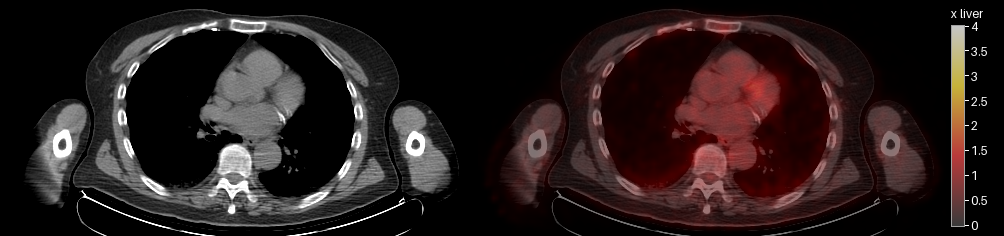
PET/CT with FDG, axial view; CT on the left, PET fused with CT on the right.
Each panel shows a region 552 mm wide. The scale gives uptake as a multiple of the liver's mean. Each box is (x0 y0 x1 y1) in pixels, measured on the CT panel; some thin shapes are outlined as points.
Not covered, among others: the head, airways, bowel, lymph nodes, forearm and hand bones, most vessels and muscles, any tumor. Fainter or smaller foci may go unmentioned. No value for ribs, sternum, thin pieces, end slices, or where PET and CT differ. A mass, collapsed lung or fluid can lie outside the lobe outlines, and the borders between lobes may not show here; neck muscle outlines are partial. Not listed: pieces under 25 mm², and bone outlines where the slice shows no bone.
The slice passes through the chest.
| Structure | Location | Uptake |
|---|---|---|
| left lower lobe | (259 128 340 195) | mean uptake 0.5 times the liver's |
| right lower lobe | (132 125 228 182) | mean uptake 0.4 times the liver's |
| right middle lobe | (161 84 212 132) | - |
| left upper lobe | outline 258,33 307,38 339,70 353,109 350,143 341,165 289,131 288,126 295,124 304,134 311,132 307,124 307,112 314,95 319,92 315,85 308,84 296,66 255,39 254,34 | mean uptake 0.3 times the liver's |
| right upper lobe | (126 31 247 141) | mean uptake 0.2 times the liver's |
| myocardium | (275 77 304 110) | - |
| left atrium | (227 103 279 134) | mean uptake 0.8 times the liver's |
| right atrium | (217 71 225 87) | - |
| aorta | (223 70 256 99) and (254 140 281 169) | mean uptake 0.8 times the liver's |
| junction of the right ventricular outflow tract and the main pulmonary artery | (247 50 281 83) | mean uptake 0.8 times the liver's |
| left deep back muscles | (236 195 269 212) | mean uptake 0.4 times the liver's |
| right deep back muscles | (193 192 226 208) | mean uptake 0.4 times the liver's |
| left humerus | (406 131 424 155) | mean uptake 0.2 times the liver's |
| right humerus | (53 129 71 157) | mean uptake 0.2 times the liver's |
| sternum | (231 19 266 31) | - |
| vertebrae (parts of two levels) | (219 145 250 176) and (208 179 256 201) and (229 205 233 213) | mean uptake 0.7 times the liver's |
| right ribs | (149 38 168 53) and (128 63 138 77) and (118 85 125 98) and (118 110 126 125) and (124 139 133 157) and (142 177 167 195) | - |
| left ribs | (321 47 340 68) and (348 83 355 97) and (354 106 361 119) and (351 132 360 148) and (339 161 349 178) and (298 192 327 207) | - |